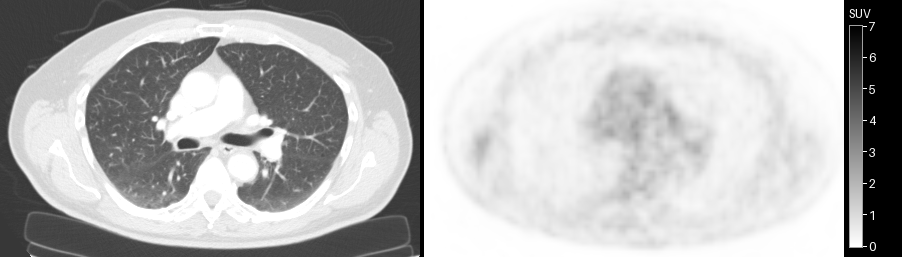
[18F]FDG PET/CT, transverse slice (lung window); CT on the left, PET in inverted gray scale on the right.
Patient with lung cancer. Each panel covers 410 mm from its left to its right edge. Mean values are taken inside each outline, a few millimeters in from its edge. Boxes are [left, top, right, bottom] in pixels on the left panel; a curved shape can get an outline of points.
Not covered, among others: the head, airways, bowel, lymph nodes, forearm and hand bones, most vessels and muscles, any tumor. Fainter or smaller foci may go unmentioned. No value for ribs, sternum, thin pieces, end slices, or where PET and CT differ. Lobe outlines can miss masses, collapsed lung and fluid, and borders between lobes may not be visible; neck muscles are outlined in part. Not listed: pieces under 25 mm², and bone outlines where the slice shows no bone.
Thoracic level.
Anatomy and uptake:
- Left lower lobe: [238, 152, 331, 211]; SUVmean about 0.5
- Right lower lobe: [113, 148, 209, 208]; SUVmean about 0.6
- Left upper lobe: [217, 43, 348, 162]; SUVmean about 0.4
- Right upper lobe: [86, 37, 219, 182]; SUVmean about 0.4
- Aorta: [181, 72, 216, 107] and [227, 154, 257, 181]; SUVmean about 1.4
- Pulmonary artery: [172, 75, 242, 134] and [264, 137, 280, 157]; SUVmean about 1.8
- Left deep back muscles: [217, 215, 251, 233]; SUVmean about 0.7
- Right deep back muscles: [175, 214, 205, 231]; SUVmean about 1.1
- Left scapula: outline 369,152 372,152 374,156 374,165 367,166 362,170 359,179 352,189 325,202 327,196 336,187 340,185 345,187 349,183 354,183 359,176 363,158
- Right scapula: outline 56,140 61,144 74,177 83,185 94,188 99,196 77,183 70,175 66,160 50,151
- Sternum: [197, 24, 229, 35]
- Vertebrae (parts of two levels): [195, 158, 229, 190] and [175, 194, 206, 221] and [215, 194, 248, 221] and [203, 212, 219, 222]
- Right ribs: [118, 34, 156, 59] and [76, 86, 88, 104] and [75, 111, 83, 128] and [83, 138, 92, 167] and outline 107,186 136,208 153,211 178,203 191,186 196,196 166,221 124,210
- Left ribs: [270, 35, 303, 53] and [334, 75, 349, 91] and [349, 105, 357, 121] and [341, 138, 351, 164] and outline 326,182 329,182 325,191 308,210 292,218 257,222 229,199 234,185 235,194 243,203 257,211 276,214 296,208